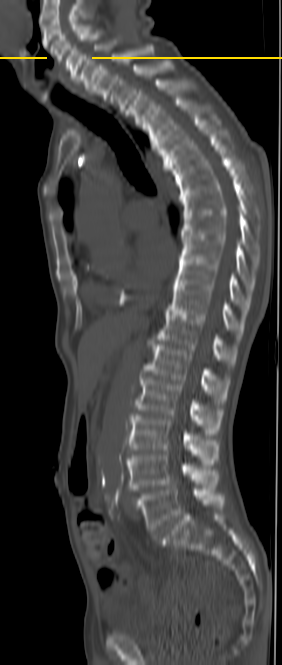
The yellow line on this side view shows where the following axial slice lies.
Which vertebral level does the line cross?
The line runs through the body of C5.
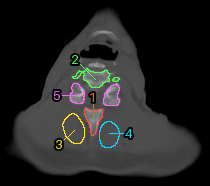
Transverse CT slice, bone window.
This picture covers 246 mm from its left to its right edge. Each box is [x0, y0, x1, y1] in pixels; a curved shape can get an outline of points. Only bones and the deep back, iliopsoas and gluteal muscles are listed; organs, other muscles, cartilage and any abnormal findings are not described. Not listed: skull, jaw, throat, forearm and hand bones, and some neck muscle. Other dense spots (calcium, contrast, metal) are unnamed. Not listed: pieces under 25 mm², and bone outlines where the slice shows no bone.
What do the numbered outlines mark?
1: C7
2: C5
3: right paraspinal muscles (part)
4: left paraspinal muscles (part)
5: C6
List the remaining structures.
Part of C4: [89, 62, 103, 68]